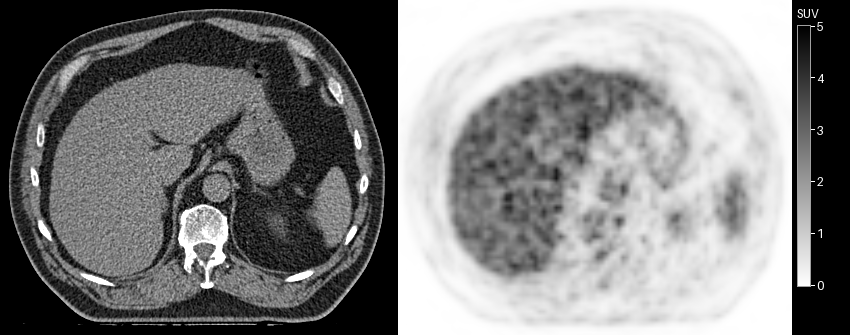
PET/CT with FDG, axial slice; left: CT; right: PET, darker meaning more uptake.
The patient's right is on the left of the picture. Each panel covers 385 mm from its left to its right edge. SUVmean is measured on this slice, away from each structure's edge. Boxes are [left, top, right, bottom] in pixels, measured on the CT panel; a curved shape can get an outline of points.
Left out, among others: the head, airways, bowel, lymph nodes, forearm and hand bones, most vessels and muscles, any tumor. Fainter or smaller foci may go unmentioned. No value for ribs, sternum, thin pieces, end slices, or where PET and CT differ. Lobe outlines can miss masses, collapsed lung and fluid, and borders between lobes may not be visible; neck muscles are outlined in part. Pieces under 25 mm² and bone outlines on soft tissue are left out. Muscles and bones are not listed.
The slice passes through the abdomen.
| Structure | Location | Uptake |
|---|---|---|
| left adrenal | [252, 185, 263, 193] | - |
| right adrenal | [161, 197, 167, 213] | - |
| left kidney | [268, 215, 284, 233] | - |
| liver | [49, 63, 262, 276] | mean SUV 2.9 |
| spleen | [311, 168, 351, 245] | mean SUV 2.2, below the liver |
| stomach with its contents | [228, 92, 294, 184] and [248, 60, 267, 88] | mean SUV 1.4, below the liver |
| aorta | [203, 174, 230, 200] | mean SUV 2.2, below the liver |
| IVC | [161, 165, 183, 185] | mean SUV 2.2, below the liver |
| portal or splenic vein | [295, 188, 300, 193] | - |